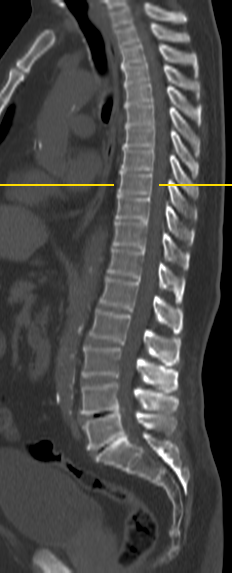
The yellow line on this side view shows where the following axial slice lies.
The slice is at T9.
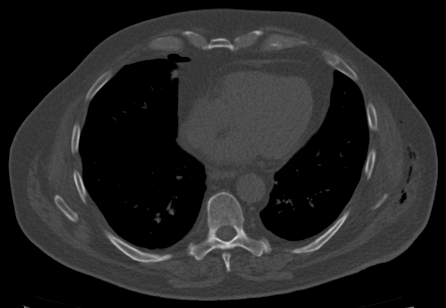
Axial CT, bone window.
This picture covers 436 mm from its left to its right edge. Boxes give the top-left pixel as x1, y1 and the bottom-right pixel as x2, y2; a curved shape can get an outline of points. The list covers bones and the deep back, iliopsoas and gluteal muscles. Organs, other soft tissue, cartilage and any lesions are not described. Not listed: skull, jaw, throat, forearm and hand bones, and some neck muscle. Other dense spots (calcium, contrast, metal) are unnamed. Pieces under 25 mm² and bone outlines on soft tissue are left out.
[{"structure": "part of T8", "location": "x1=223 y1=252 x2=230 y2=268"}, {"structure": "T9", "location": "x1=192 y1=192 x2=262 y2=259"}, {"structure": "left rib 6", "location": "x1=329 y1=55 x2=357 y2=80"}, {"structure": "left rib 7", "location": "x1=368 y1=104 x2=376 y2=129"}, {"structure": "left rib 8", "location": "x1=364 y1=150 x2=374 y2=179"}, {"structure": "left rib 9", "location": "outline 344,214 347,216 339,228 319,248 302,253 291,251 313,243 333,227 and x1=261 y1=239 x2=271 y2=251"}, {"structure": "right rib 6", "location": "x1=86 y1=72 x2=109 y2=100"}, {"structure": "right rib 7", "location": "x1=72 y1=124 x2=79 y2=154"}, {"structure": "right rib 8", "location": "x1=74 y1=170 x2=85 y2=203"}, {"structure": "right rib 9", "location": "outline 107,234 140,252 173,256 148,262 132,259 121,251 and x1=187 y1=243 x2=193 y2=252"}, {"structure": "sternum", "location": "x1=204 y1=38 x2=233 y2=49"}, {"structure": "left scapula", "location": "x1=373 y1=194 x2=386 y2=208"}, {"structure": "right scapula", "location": "x1=54 y1=195 x2=77 y2=221"}, {"structure": "left paraspinal muscles", "location": "x1=232 y1=252 x2=282 y2=274"}, {"structure": "right paraspinal muscles", "location": "x1=172 y1=254 x2=222 y2=279"}]